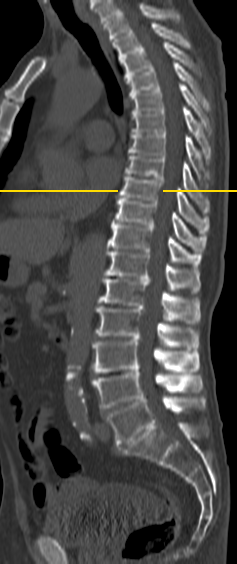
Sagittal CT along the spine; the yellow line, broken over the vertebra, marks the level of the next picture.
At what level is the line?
The slice is at T9.
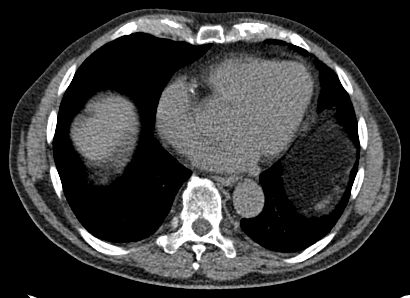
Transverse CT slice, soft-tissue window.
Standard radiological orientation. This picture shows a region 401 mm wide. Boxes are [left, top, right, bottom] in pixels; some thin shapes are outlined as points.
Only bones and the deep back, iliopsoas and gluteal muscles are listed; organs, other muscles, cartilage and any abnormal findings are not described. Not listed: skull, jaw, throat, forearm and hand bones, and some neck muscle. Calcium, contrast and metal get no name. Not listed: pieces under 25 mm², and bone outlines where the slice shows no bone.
Part of T8 at [193, 245, 204, 258]. T9 vertebra at [162, 181, 235, 256]. Left 5th rib at [292, 34, 309, 50]. Left 6th rib: [338, 68, 352, 93]. The left 7th rib is at [358, 119, 366, 148]. Left 8th rib at [352, 169, 363, 198]. The left 9th rib is at outline 330,236 332,236 329,241 308,258 294,262 284,261 298,256 305,249. Right 5th rib: [115, 26, 128, 37]. The right 6th rib is at [58, 66, 74, 94]. Right 7th rib: [47, 112, 55, 142]. Right 8th rib: [51, 168, 61, 198]. The right 9th rib is at outline 82,231 107,245 129,251 126,253 105,253 93,247 84,238 and [155, 235, 166, 244] and [173, 219, 177, 227]. Sternum: [195, 26, 225, 43]. The left deep back muscles are at [202, 249, 258, 275]. Right deep back muscles: [141, 248, 191, 273].